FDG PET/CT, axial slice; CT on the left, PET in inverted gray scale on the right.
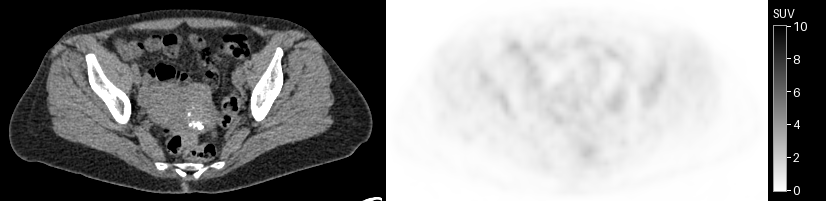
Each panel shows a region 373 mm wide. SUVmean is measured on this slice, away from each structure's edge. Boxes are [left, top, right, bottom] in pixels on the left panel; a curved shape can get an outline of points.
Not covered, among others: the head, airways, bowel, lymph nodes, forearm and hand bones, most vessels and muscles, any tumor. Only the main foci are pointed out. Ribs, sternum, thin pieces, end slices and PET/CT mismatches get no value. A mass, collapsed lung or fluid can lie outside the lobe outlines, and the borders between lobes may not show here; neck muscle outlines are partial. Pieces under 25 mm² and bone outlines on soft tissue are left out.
The slice passes through the pelvis.
Right external iliac artery: [131, 63, 137, 71]. Left external iliac vein: [233, 69, 244, 85]. Right external iliac vein: [133, 72, 140, 83]. Left gluteus maximus outline 325,106 329,122 320,131 273,146 255,159 236,165 236,154 258,133 291,123: SUVmean about 0.5. Right gluteus maximus, outline 56,112 77,115 132,141 154,164 154,171 144,171 117,154 64,136 54,126, SUVmean about 0.5. Left gluteus medius, [272, 52, 327, 122], SUVmean about 0.8. Right gluteus medius outline 56,60 63,61 73,86 114,125 104,125 84,114 54,111 48,87 51,66: SUVmean about 0.7. Left gluteus minimus, [276, 50, 301, 105], SUVmean about 0.9. Right gluteus minimus outline 71,55 80,58 87,80 103,101 104,108 91,100 74,79 68,63: SUVmean about 0.8. Left iliopsoas outline 279,32 290,37 291,42 278,46 260,77 254,83 248,83 242,76 242,64: SUVmean about 0.7. Right iliopsoas, [79, 38, 132, 89], SUVmean about 0.7. Left ilium, [251, 47, 283, 120], SUVmean about 1.6. The right ilium is at [87, 53, 129, 123], SUVmean about 1.5. The sacrum is at [175, 161, 223, 177] and [156, 163, 167, 168].